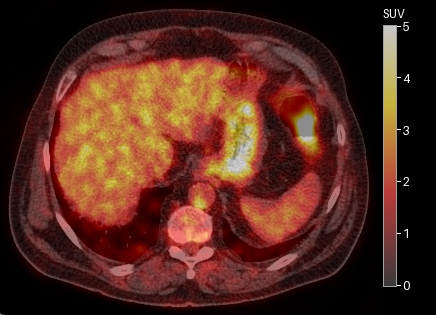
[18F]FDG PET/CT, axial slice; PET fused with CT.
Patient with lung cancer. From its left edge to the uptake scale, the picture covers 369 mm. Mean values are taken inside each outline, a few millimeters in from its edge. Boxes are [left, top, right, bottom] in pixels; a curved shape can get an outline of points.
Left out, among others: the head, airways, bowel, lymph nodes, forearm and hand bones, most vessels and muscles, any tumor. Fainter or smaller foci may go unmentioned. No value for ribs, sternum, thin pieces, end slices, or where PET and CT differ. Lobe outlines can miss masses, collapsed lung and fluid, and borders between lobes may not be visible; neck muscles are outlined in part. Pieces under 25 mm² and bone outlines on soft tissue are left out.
Lower chest and upper abdomen.
| Structure | Location | Uptake |
|---|---|---|
| liver | [55, 57, 228, 221] | SUVmean about 2.7 |
| left lower lobe | outline 224,222 236,237 253,248 268,248 302,237 277,256 244,261 224,241 | - |
| right lower lobe | outline 52,172 57,178 61,196 72,211 112,226 132,221 144,189 171,186 158,206 157,234 148,253 134,261 121,262 92,250 67,221 56,196 and [50, 112, 58, 151] | SUVmean about 1.0, well below the liver |
| spleen | [239, 172, 320, 242] | SUVmean about 2.1, below the liver |
| stomach | [206, 61, 266, 187] | SUVmean about 3.2; within 1 cm of its outline or inside it: peak over SUV 5, where the scale ends |
| aorta | [189, 183, 214, 207] | SUVmean about 2.4, similar to the liver |
| inferior vena cava | [146, 154, 163, 171] | - |
| left deep back muscles | [196, 262, 251, 287] | SUVmean about 1.1 |
| right deep back muscles | [129, 262, 185, 288] | SUVmean about 1.0 |
| vertebrae (parts of three levels) | [169, 206, 211, 242] and [199, 248, 211, 253] and [170, 249, 212, 267] and [187, 271, 194, 278] | SUVmean about 2.0 |
| right ribs | [56, 75, 75, 102] and [44, 143, 49, 171] and [56, 214, 81, 248] and [112, 265, 132, 274] | - |
| left ribs | [338, 126, 343, 145] and [326, 186, 338, 213] and [267, 254, 295, 270] | - |
Focal uptake in the lower chest or upper abdomen, left of the midline, at [296, 113, 313, 141]: peak over SUV 5, where the scale ends.